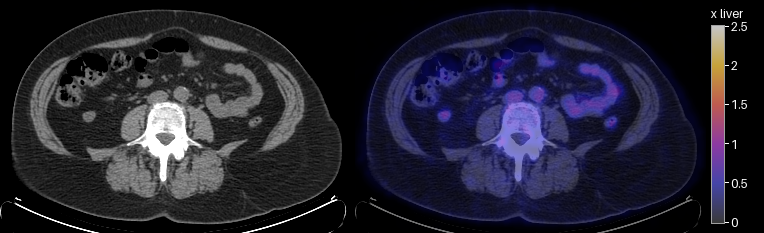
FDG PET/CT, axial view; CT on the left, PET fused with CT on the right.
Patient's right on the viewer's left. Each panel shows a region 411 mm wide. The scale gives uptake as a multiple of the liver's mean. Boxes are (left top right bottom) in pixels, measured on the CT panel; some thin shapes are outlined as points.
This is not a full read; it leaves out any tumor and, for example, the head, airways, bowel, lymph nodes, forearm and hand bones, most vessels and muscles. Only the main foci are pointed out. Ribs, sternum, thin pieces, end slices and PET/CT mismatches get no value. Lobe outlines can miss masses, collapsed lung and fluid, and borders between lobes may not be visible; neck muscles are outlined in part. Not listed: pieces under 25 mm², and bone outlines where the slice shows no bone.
Abdominal level.
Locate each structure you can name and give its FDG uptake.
Aorta: (173 86 189 100). Inferior vena cava: (148 90 167 103). The left deep back muscles are at (170 152 220 196), mean uptake 0.2 times the liver's. The right deep back muscles are at (108 151 157 194), mean uptake 0.2 times the liver's. Left psoas (189 109 211 140): mean uptake 0.3 times the liver's. The right psoas is at (121 107 145 138), mean uptake 0.3 times the liver's. Vertebrae (parts of two levels) outline 161,103 179,107 187,137 203,147 188,145 182,156 173,148 166,157 163,180 160,177 158,147 151,150 140,143 128,145 128,142 145,132 149,113 155,105 and (152 147 157 154) and (172 149 179 158): mean uptake 0.5 times the liver's.